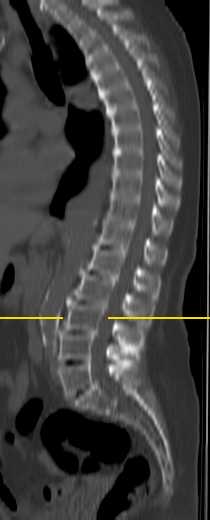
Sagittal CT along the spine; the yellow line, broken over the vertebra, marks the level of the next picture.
The slice is at L3.
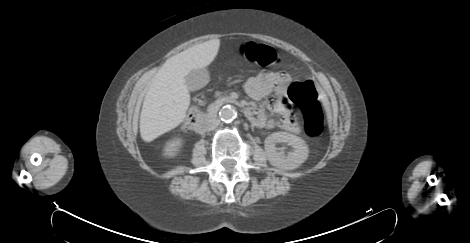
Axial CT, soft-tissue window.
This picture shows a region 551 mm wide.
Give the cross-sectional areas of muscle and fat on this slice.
Skeletal muscle: 102 cm², mean density 0 HU
Visceral fat: 94 cm²
Subcutaneous fat: 243 cm²